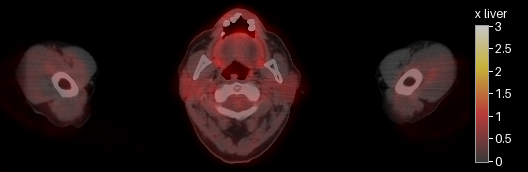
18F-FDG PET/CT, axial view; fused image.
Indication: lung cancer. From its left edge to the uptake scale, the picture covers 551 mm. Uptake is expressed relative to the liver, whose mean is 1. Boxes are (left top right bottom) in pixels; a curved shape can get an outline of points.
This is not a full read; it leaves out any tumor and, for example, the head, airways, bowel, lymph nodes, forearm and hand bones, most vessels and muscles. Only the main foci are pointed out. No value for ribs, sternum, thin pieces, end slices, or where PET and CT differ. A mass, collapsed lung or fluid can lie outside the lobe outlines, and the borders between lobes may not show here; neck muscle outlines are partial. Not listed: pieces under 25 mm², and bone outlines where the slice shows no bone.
Level of the upper cervical spine.
On this slice:
- Left humerus: (396 69 422 94); mean uptake 0.3 times the liver's
- Right humerus: (52 71 77 96); mean uptake 0.4 times the liver's
- Cervical vertebrae (parts of two levels): (221 83 256 99) and (215 90 225 101) and (253 90 258 99) and (218 108 255 118)